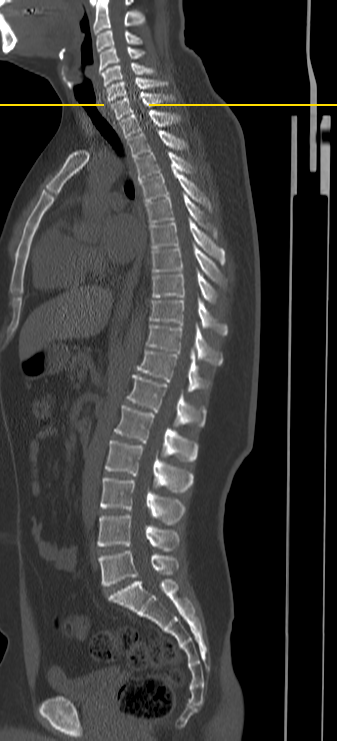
The yellow line on this side view shows where the following axial slice lies.
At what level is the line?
The line crosses the C7 vertebral body.
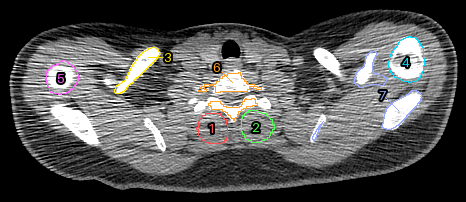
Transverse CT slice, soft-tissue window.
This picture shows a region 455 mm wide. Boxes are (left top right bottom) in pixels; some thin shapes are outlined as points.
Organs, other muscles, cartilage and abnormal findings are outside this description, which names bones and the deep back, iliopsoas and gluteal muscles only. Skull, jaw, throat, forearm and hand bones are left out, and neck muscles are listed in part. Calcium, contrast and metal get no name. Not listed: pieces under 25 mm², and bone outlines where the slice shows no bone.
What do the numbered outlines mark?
1: right deep back muscles (part)
2: left deep back muscles (part)
3: right clavicle
4: left humerus
5: right humerus
6: C7 vertebra
7: left scapula
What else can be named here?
Part of T1: (247 95 270 109) and (195 99 209 112)
Right 1st rib: (189 98 196 103)
Left clavicle: (314 48 342 76)
Right scapula: (49 93 99 145) and (74 74 115 93) and (145 121 164 149)